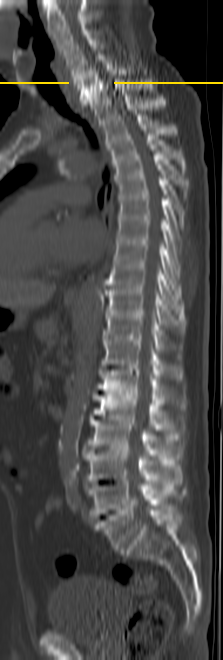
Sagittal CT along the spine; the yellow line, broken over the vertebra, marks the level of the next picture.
Level: C6.
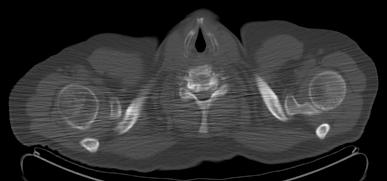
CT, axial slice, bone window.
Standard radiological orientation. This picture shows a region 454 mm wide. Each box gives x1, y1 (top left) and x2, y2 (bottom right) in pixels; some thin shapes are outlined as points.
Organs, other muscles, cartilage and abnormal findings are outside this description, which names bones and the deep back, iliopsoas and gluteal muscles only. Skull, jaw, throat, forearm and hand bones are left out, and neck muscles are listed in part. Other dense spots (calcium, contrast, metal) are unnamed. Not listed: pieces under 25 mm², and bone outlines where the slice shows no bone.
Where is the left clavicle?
Outline 258,78 261,78 276,96 290,119 285,121 279,119 270,111 260,90.
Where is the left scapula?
At x1=284 y1=96 x2=320 y2=118 and x1=316 y1=123 x2=330 y2=138.
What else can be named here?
C6: x1=178 y1=65 x2=225 y2=91
Right clavicle: x1=114 y1=98 x2=142 y2=132
Left paraspinal muscles (part): x1=211 y1=101 x2=233 y2=129
Part of C7: outline 216,84 217,89 223,85 227,85 228,89 204,109 206,132 200,132 203,109 193,98 181,98 179,89 184,88 199,101 206,101
Right paraspinal muscles (part): x1=171 y1=104 x2=196 y2=129
Left humerus: x1=308 y1=70 x2=346 y2=113
Right scapula: x1=94 y1=100 x2=122 y2=126 and x1=80 y1=136 x2=98 y2=151
Right humerus: x1=58 y1=84 x2=98 y2=130